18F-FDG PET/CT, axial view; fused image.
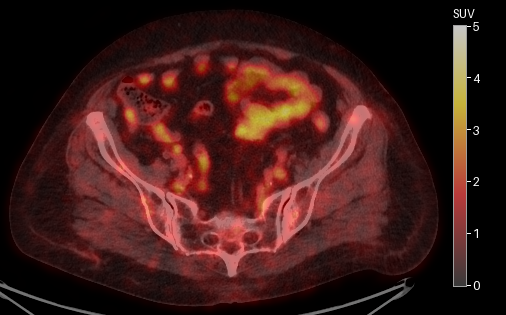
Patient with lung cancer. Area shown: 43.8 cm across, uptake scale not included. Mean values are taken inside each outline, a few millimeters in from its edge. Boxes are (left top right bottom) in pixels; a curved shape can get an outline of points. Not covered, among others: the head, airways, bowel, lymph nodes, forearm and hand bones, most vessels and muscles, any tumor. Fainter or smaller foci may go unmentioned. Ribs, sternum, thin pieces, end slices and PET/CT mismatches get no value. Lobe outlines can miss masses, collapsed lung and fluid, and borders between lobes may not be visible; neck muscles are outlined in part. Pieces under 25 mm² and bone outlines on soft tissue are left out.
Pelvic level.
| Structure | Location | Uptake |
|---|---|---|
| left iliac artery | (278 149 285 162) | - |
| right iliac artery | (174 145 181 151) | - |
| left iliac vein | (273 165 285 178) | - |
| right iliac vein | (176 154 185 168) | - |
| left deep back muscles | (243 256 264 273) | SUVmean 0.8 |
| right deep back muscles | (196 255 223 273) | SUVmean 1.0 |
| left gluteus maximus | outline 370,198 380,198 384,203 384,220 375,233 330,244 288,267 278,266 277,257 284,249 326,220 | SUVmean 0.8 |
| right gluteus maximus | (74 201 189 273) | SUVmean 0.7 |
| left gluteus medius | (315 130 384 215) | SUVmean 0.9 |
| right gluteus medius | (69 148 143 218) | SUVmean 0.8 |
| left gluteus minimus | (329 136 363 177) | - |
| right gluteus minimus | outline 86,132 91,136 98,153 124,182 103,170 90,157 84,141 | - |
| left iliopsoas | outline 343,116 348,123 336,152 318,171 297,179 289,155 299,154 305,159 313,157 334,135 | SUVmean 0.7 |
| right iliopsoas | outline 115,135 144,164 150,165 166,154 174,155 179,164 161,184 147,182 134,174 120,158 113,141 | SUVmean 0.9 |
| left ilium | outline 357,106 364,106 369,117 360,125 351,153 320,181 306,223 284,241 282,219 290,198 288,191 316,174 332,158 | SUVmean 1.3 |
| right ilium | outline 93,112 101,113 122,161 139,178 163,192 172,210 174,246 150,226 136,186 104,159 86,122 87,116 | SUVmean 1.3 |
| sacrum | (167 191 288 276) | SUVmean 1.1 |